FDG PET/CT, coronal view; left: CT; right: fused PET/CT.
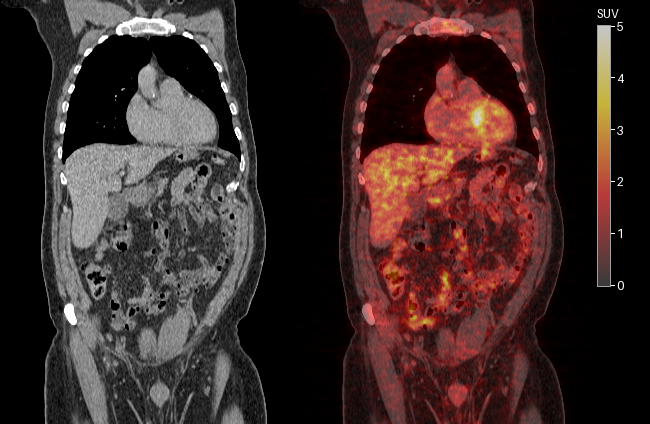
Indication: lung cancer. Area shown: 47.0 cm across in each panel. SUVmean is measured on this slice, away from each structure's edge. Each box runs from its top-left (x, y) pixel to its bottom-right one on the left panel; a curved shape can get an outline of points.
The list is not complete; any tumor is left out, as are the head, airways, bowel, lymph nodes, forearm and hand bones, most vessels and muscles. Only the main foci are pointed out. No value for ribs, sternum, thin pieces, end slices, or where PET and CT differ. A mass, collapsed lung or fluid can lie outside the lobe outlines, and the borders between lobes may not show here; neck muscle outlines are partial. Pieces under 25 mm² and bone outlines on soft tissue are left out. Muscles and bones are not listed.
The plane lies in the front part of the trunk.
Gallbladder, (108, 193) to (128, 219), mean SUV 1.1, below the liver. The liver is at (65, 144) to (173, 247), mean SUV 2.2. Lower lobe of the left lung: (235, 152) to (239, 160). Lower lobe of the right lung: outline (77, 143) (90, 143) (84, 143) (83, 145) (76, 147) (70, 152) (67, 157) (64, 158) (64, 160) (62, 160) (63, 150). Middle lobe of the right lung (63, 98) to (134, 149): mean SUV 0.3, well below the liver. Upper lobe of the left lung outline (151, 38) (191, 39) (202, 49) (216, 69) (219, 87) (229, 109) (231, 130) (236, 137) (238, 153) (237, 151) (232, 153) (218, 145) (220, 124) (216, 114) (202, 98) (185, 89) (176, 78) (167, 74) (160, 67) (159, 58) (153, 52) (150, 44): mean SUV 0.3, well below the liver. The upper lobe of the right lung is at (68, 36) to (150, 106), mean SUV 0.3, well below the liver. Pancreas (145, 178) to (167, 198): mean SUV 1.5, below the liver. Stomach with its contents, (176, 148) to (197, 162) and (143, 191) to (145, 196), mean SUV 2.2, similar to the liver. Heart muscle (169, 98) to (217, 143): mean SUV 3.1, above the liver. Right atrium, (124, 94) to (156, 142), mean SUV 1.6, below the liver. The left ventricle is at (184, 105) to (212, 138), mean SUV 2.3, similar to the liver. Right ventricle, (153, 88) to (184, 143), mean SUV 1.6, below the liver. Aorta (138, 66) to (155, 98): mean SUV 1.4, below the liver. Portal or splenic vein at (119, 171) to (123, 175). Pulmonary artery (160, 77) to (179, 89): mean SUV 1.2, below the liver.